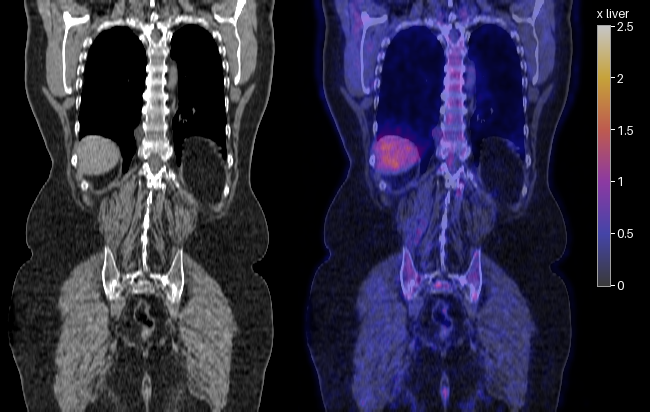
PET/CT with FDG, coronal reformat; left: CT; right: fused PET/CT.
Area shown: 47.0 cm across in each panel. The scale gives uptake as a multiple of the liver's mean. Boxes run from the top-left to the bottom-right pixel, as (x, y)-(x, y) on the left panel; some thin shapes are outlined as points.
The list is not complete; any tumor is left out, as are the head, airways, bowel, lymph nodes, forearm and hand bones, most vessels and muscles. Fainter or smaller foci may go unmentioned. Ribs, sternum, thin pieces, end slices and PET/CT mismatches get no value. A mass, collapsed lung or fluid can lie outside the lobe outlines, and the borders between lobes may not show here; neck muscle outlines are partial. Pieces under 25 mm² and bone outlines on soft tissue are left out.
The plane lies in the back part of the trunk.
Outlined structures:
- Liver: (77, 137)-(119, 174); mean uptake on this slice 1.1 times the whole liver's mean
- Lower lobe of the left lung: (173, 59)-(225, 164); about 0.3 x liver
- Lower lobe of the right lung: (80, 56)-(145, 171); about 0.3 x liver
- Upper lobe of the left lung: (170, 25)-(223, 86); about 0.2 x liver
- Upper lobe of the right lung: (86, 28)-(144, 74); about 0.3 x liver
- Aorta: (167, 62)-(177, 86)
- Left paraspinal muscles: (149, 194)-(193, 271) and (157, 0)-(177, 21); about 0.3 x liver
- Right paraspinal muscles: (100, 184)-(145, 271) and (128, 0)-(149, 21); about 0.4 x liver
- Left gluteus maximus: (176, 259)-(232, 405); about 0.3 x liver
- Right gluteus maximus: (56, 256)-(109, 411); about 0.4 x liver
- Right gluteus medius: (97, 253)-(100, 258)
- Left iliac bone: (166, 250)-(183, 299); about 0.6 x liver
- Right iliac bone: (102, 247)-(118, 292); about 0.7 x liver
- Sacrum: (112, 272)-(153, 299) and outline (150, 275) (163, 275) (166, 286) (168, 287) (170, 284) (172, 287) (173, 302) (171, 299) (168, 299) (165, 290) (157, 286) (154, 278) (150, 277); about 0.6 x liver
- Left scapula: outline (237, 0) (245, 0) (245, 2) (243, 3) (243, 8) (240, 9) (240, 15) (238, 16) (236, 22) (237, 36) (239, 37) (240, 41) (240, 74) (239, 80) (237, 81) (237, 83) (235, 83) (235, 75) (238, 74) (238, 37) (236, 36) (235, 28) (230, 21) (217, 21) (216, 16) (219, 16) (220, 19) (231, 19) (234, 15)
- Right scapula: outline (64, 12) (69, 12) (73, 19) (84, 19) (87, 16) (87, 21) (84, 24) (73, 24) (72, 27) (68, 28) (66, 34) (64, 77) (66, 86) (70, 87) (70, 93) (66, 93) (63, 77); about 0.6 x liver
- Vertebrae (parts of 17 levels): (150, 0)-(153, 5) and (150, 12)-(157, 21) and (157, 16)-(177, 27) and (131, 19)-(153, 33) and (146, 28)-(167, 52) and (148, 53)-(166, 68) and (146, 66)-(166, 83) and (146, 81)-(164, 96) and (145, 94)-(166, 111) and (143, 109)-(166, 127) and (143, 128)-(168, 143) and (143, 144)-(169, 161) and (139, 162)-(166, 186) and (162, 184)-(165, 193) and (147, 190)-(151, 205) and (143, 209)-(148, 224) and (141, 225)-(147, 239) and (142, 240)-(145, 255) and (143, 256)-(145, 264); about 0.7 x liver
- Right ribs: outline (119, 19) (122, 19) (123, 22) (125, 21) (125, 19) (128, 19) (129, 24) (111, 24) (110, 27) (102, 27) (101, 30) (97, 30) (97, 28) (99, 28) (100, 25) (104, 25) (105, 22) (118, 22) and (131, 22)-(134, 27) and (140, 34)-(145, 40) and (83, 37)-(90, 46) and (80, 53)-(85, 61) and (78, 66)-(82, 74) and (76, 81)-(81, 90) and (76, 97)-(79, 108) and (75, 122)-(78, 133) and (72, 156)-(76, 164) and (81, 181)-(87, 189)
- Left ribs: (178, 16)-(205, 24) and (167, 31)-(171, 40) and (214, 31)-(221, 40) and (219, 47)-(224, 55) and (223, 62)-(227, 71) and (224, 78)-(229, 86) and (225, 97)-(227, 111) and (226, 125)-(229, 136) and (227, 156)-(232, 168) and (169, 172)-(174, 180) and (225, 187)-(228, 196)